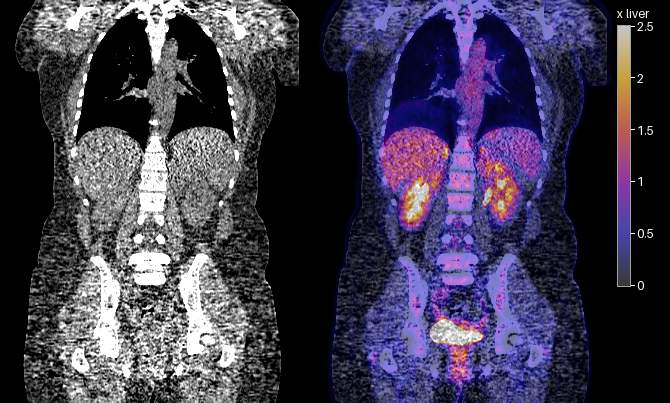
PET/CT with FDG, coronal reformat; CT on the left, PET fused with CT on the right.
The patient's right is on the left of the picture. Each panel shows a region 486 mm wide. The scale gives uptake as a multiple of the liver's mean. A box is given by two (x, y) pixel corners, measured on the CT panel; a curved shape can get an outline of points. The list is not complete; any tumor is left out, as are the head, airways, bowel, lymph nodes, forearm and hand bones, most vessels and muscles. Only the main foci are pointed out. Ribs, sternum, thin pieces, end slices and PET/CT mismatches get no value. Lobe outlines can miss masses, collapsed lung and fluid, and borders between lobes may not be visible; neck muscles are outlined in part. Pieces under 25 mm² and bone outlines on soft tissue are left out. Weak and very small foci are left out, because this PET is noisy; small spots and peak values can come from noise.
The plane lies in the middle of the trunk.
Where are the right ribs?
At (117, 3)-(133, 17) and (138, 15)-(144, 18) and (98, 32)-(104, 40) and (87, 54)-(91, 62) and (83, 73)-(86, 83) and (80, 88)-(83, 96) and (77, 100)-(81, 106) and (75, 110)-(79, 119) and (73, 125)-(76, 135) and (71, 148)-(73, 156) and (75, 176)-(78, 184) and (84, 199)-(87, 204).
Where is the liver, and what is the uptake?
At (74, 129)-(139, 201); here 1.2 times the whole liver's mean.
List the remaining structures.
Right adrenal: (135, 164)-(138, 170)
Left gluteus minimus: (209, 315)-(222, 336)
Left femur: (220, 344)-(233, 367) and (201, 334)-(211, 345); about 0.4 x liver
Left scapula: outline (231, 7) (235, 7) (238, 24) (244, 26) (244, 34) (241, 39) (236, 39) (233, 25) (229, 19) (217, 11) (227, 10); about 0.4 x liver
Left kidney: (170, 166)-(213, 226); about 1.3 x liver
Left gluteus medius: (200, 262)-(236, 343); about 0.3 x liver
Left psoas muscle: (166, 186)-(181, 247); about 0.2 x liver
Sacrum: (134, 271)-(164, 283) and (178, 276)-(183, 288); about 0.8 x liver
Right kidney: (91, 183)-(131, 232); about 2.1 x liver
Lower lobe of the right lung: (76, 60)-(150, 150); about 0.4 x liver
Pulmonary artery: (178, 62)-(187, 77)
Left ribs: (177, 3)-(189, 14) and (167, 13)-(174, 18) and (203, 26)-(210, 36) and (216, 48)-(221, 56) and (223, 66)-(226, 75) and (227, 86)-(231, 93) and (228, 98)-(232, 105) and (231, 110)-(235, 119) and (233, 126)-(236, 135) and (234, 151)-(237, 160) and (230, 179)-(232, 187) and (219, 201)-(221, 206)
Right psoas muscle: (117, 183)-(138, 257); about 0.3 x liver
Vertebrae (parts of 13 levels): (149, 0)-(162, 3) and (159, 0)-(175, 11) and (134, 1)-(151, 11) and (145, 12)-(166, 28) and (150, 31)-(163, 41) and (151, 42)-(161, 55) and (153, 56)-(158, 62) and (147, 136)-(161, 150) and (143, 154)-(164, 169) and (140, 173)-(165, 190) and (139, 193)-(164, 210) and (137, 215)-(144, 223) and (155, 215)-(163, 225) and (134, 234)-(142, 242) and (156, 234)-(163, 242) and (129, 254)-(168, 269); about 0.9 x liver
Upper lobe of the left lung: (165, 15)-(225, 90); about 0.3 x liver
Right gluteus maximus: (68, 378)-(87, 402) and (59, 302)-(70, 348); about 0.2 x liver
Upper lobe of the right lung: (86, 15)-(148, 83); about 0.2 x liver
Lower lobe of the left lung: (167, 82)-(232, 143); about 0.3 x liver
Left iliac bone and acetabulum: (183, 254)-(211, 355); about 0.6 x liver
Spleen: (174, 129)-(231, 191); about 0.8 x liver
Right gluteus minimus: outline (96, 308) (99, 309) (99, 314) (95, 318) (95, 324) (89, 338) (86, 338) (88, 328) (94, 320)
Stomach with its contents: (172, 142)-(187, 150)
Bladder: (131, 331)-(135, 333)
Right femur: (71, 349)-(88, 371) and (95, 340)-(98, 345); about 0.4 x liver
Right scapula: (67, 4)-(92, 30); about 0.4 x liver
Middle lobe of the right lung: (84, 82)-(106, 90)
Right gluteus medius: (65, 264)-(99, 349); about 0.3 x liver
Right iliac bone and acetabulum: (90, 256)-(119, 358); about 0.6 x liver
Left ischiopubic ramus: (175, 363)-(182, 374)
Right ischiopubic ramus and ischium: (121, 365)-(129, 377)
Aorta: (159, 41)-(177, 141); about 0.8 x liver
Left gluteus maximus: (216, 374)-(234, 402) and (233, 305)-(245, 342); about 0.3 x liver
On PET there is increased uptake at (121, 319)-(174, 343), in or next to the bladder (peak above the display maximum of 2.5 x liver). On PET there is increased uptake at (175, 189)-(183, 204), (189, 179)-(198, 188) and (190, 199)-(196, 211), in or next to the left kidney (highest among them: peak above the display maximum of 2.5 x liver). On PET there is increased uptake at (98, 179)-(119, 220), in or next to the right kidney (peak above the display maximum of 2.5 x liver). The bladder's uptake reaches beyond its CT outline.